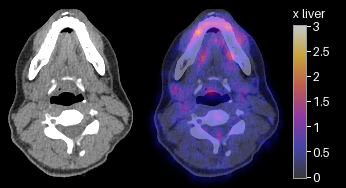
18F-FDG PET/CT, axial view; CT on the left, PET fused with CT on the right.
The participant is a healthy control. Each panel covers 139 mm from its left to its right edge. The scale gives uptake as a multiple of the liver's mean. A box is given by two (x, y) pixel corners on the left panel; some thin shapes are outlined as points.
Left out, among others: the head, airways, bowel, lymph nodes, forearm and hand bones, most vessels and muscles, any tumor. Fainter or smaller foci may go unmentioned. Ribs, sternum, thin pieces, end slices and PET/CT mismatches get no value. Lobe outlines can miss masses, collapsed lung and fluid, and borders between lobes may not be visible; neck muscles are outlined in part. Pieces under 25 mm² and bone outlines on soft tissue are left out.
Level of the middle cervical spine.
| Structure | Location | Uptake |
|---|---|---|
| cervical vertebrae (parts of two levels) | (55, 111)-(81, 125) and (42, 115)-(52, 125) and (84, 120)-(98, 133) and (45, 127)-(72, 151) | mean uptake 0.8 times the liver's |
Focal uptake at the level of the middle of the neck, over 4 cm in front of the spine, at (48, 27)-(56, 35): peak uptake 2.1 times the liver's mean.